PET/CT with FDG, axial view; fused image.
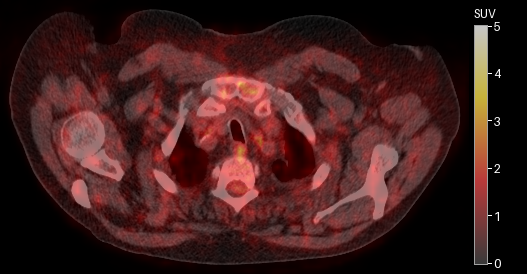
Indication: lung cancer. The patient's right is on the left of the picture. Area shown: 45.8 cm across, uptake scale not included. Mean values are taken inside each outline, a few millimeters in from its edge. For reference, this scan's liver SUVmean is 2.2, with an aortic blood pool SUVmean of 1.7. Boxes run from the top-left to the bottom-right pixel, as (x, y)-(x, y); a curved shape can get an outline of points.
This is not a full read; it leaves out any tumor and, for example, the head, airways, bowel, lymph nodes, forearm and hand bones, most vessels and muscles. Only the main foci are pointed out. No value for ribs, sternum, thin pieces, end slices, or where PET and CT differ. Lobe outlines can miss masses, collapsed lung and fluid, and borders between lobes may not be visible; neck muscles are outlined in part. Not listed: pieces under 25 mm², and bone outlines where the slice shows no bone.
Lower neck and top of the chest.
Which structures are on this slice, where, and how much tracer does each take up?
Structures:
Upper lobe of the left lung: (274, 128)-(311, 179)
Upper lobe of the right lung: (171, 138)-(204, 184)
Left lobe of the thyroid: (234, 114)-(252, 131)
Right lobe of the thyroid: (214, 114)-(233, 134)
Left paraspinal muscles: (242, 200)-(279, 230); mean SUV 0.8
Right paraspinal muscles: (194, 199)-(231, 225); mean SUV 0.6
Left clavicle: (254, 99)-(270, 116); mean SUV 1.7
Right clavicle: (197, 97)-(225, 115); mean SUV 1.4
Right humerus: (61, 111)-(104, 159); mean SUV 0.8
Left scapula: outline (384, 143) (395, 148) (397, 161) (383, 177) (387, 197) (382, 214) (374, 218) (372, 200) (363, 197) (343, 202) (327, 212) (323, 219) (318, 219) (318, 211) (335, 201) (343, 201) (363, 185) (372, 151) (376, 145); mean SUV 1.0
Right scapula: (78, 148)-(122, 179) and (71, 180)-(89, 207); mean SUV 1.0
Sternum: (209, 76)-(266, 102)
Vertebra: (211, 158)-(258, 210); mean SUV 1.7
Right ribs: outline (183, 97) (185, 99) (182, 102) (187, 111) (182, 118) (182, 125) (171, 152) (165, 154) (162, 145) (179, 122) (180, 102) and (213, 169)-(217, 176) and (154, 171)-(176, 191)
Left ribs: outline (282, 91) (290, 94) (301, 105) (302, 116) (315, 135) (313, 141) (289, 124) (285, 116) (288, 105) and (311, 165)-(328, 190)